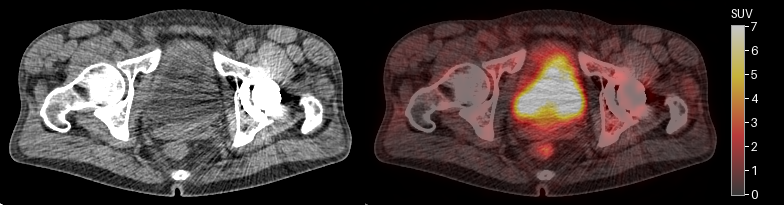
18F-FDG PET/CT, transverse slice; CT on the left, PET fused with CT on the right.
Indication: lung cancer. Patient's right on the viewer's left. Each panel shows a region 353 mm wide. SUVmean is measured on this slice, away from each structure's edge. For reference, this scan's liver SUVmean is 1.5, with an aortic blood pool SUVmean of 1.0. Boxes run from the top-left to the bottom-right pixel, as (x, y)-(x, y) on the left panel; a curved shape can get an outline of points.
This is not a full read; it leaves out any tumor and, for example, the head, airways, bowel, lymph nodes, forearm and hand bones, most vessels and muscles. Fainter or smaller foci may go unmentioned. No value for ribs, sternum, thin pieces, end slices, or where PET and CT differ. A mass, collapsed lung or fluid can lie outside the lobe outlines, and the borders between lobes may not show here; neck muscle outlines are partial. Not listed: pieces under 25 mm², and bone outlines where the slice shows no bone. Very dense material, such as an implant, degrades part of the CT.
Pelvic level.
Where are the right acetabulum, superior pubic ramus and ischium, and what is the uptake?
Outline (156, 48) (160, 48) (161, 57) (155, 69) (142, 72) (133, 79) (127, 140) (119, 140) (111, 135) (107, 125) (94, 112) (125, 97) (128, 78) (118, 66) (119, 62) (146, 55); mean SUV 1.0.
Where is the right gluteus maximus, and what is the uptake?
Outline (31, 128) (38, 128) (51, 136) (72, 136) (124, 153) (152, 167) (158, 178) (155, 181) (138, 180) (89, 161) (28, 151) (24, 139); mean SUV 0.4.
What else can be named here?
Left pelvic bone: outline (213, 52) (261, 68) (260, 75) (247, 87) (247, 101) (264, 113) (270, 123) (243, 146) (233, 146) (236, 84) (216, 69) (211, 58); mean SUV 1.3
Coccyx or lowest sacrum: (173, 170)-(187, 178)
Left iliopsoas muscle: (256, 42)-(284, 64); mean SUV 0.6
Right femur: (40, 62)-(124, 132); mean SUV 0.5
Right femoral vein: (121, 35)-(133, 47)
Right iliopsoas muscle: (81, 38)-(115, 55); mean SUV 0.6
Right femoral artery: (111, 30)-(123, 40)
Left femoral artery: (247, 38)-(255, 47)
Left femur: (251, 77)-(286, 114) and (301, 94)-(322, 133); mean SUV 0.7
Left gluteus maximus: outline (331, 128) (340, 136) (340, 143) (334, 151) (279, 161) (237, 177) (220, 180) (202, 177) (204, 170) (213, 165) (282, 142) (320, 135); mean SUV 0.4
Left femoral vein: (236, 41)-(247, 54)
Bladder: (148, 42)-(218, 120); peak above the display maximum of SUV 7
Increased uptake in or close to the bladder lies at (149, 56)-(218, 119); peak above the display maximum of SUV 7.